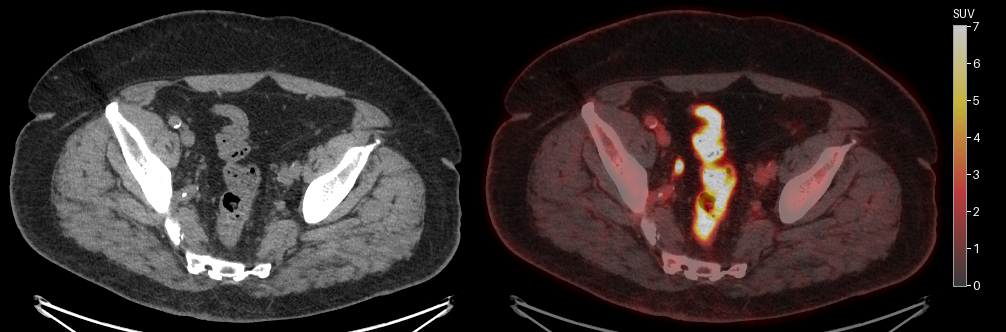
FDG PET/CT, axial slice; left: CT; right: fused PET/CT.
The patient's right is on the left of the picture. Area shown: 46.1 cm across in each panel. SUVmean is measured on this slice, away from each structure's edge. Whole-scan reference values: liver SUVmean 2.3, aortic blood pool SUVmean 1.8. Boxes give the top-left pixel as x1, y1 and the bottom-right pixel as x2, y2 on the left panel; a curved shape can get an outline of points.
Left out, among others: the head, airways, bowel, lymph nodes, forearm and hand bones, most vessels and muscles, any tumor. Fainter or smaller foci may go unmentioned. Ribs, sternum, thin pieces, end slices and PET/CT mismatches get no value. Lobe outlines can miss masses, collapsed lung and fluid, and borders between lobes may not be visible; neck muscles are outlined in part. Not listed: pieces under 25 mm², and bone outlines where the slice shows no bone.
The slice passes through the pelvis.
| Structure | Location | Uptake |
|---|---|---|
| left external iliac artery | x1=291 y1=160 x2=300 y2=173 | - |
| right external iliac artery | x1=169 y1=116 x2=181 y2=128 | - |
| left external iliac vein | x1=279 y1=167 x2=297 y2=184 | mean SUV 1.6, below the liver |
| right external iliac vein | x1=181 y1=130 x2=194 y2=146 | - |
| left gluteus maximus | x1=266 y1=238 x2=411 y2=293 | mean SUV 0.5 |
| right gluteus maximus | x1=55 y1=198 x2=185 y2=287 | mean SUV 0.5 |
| left gluteus medius | x1=324 y1=161 x2=420 y2=238 | mean SUV 0.6 |
| right gluteus medius | x1=57 y1=129 x2=144 y2=217 | mean SUV 0.6 |
| left gluteus minimus | outline 379,152 390,155 395,161 355,205 343,215 335,216 337,208 358,184 371,158 | mean SUV 0.5 |
| right gluteus minimus | outline 99,121 107,124 141,195 125,188 113,170 95,135 94,126 | mean SUV 0.6 |
| left iliopsoas muscle | x1=303 y1=127 x2=367 y2=179 | mean SUV 0.5 |
| right iliopsoas muscle | x1=123 y1=106 x2=178 y2=165 | mean SUV 0.6 |
| left iliac bone | x1=303 y1=144 x2=374 y2=223 | mean SUV 1.1 |
| right iliac bone | outline 112,103 170,173 170,196 165,212 159,212 148,201 128,166 105,114 and x1=165 y1=219 x2=178 y2=241 | mean SUV 1.1 |
| sacrum | x1=186 y1=253 x2=270 y2=280 | mean SUV 0.9 |
Further areas of uptake in the abdomen or pelvis: x1=217 y1=106 x2=258 y2=239 and x1=199 y1=160 x2=207 y2=173; highest among them: peak above the display maximum of SUV 7.